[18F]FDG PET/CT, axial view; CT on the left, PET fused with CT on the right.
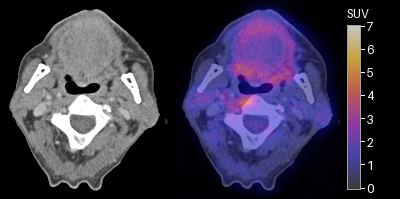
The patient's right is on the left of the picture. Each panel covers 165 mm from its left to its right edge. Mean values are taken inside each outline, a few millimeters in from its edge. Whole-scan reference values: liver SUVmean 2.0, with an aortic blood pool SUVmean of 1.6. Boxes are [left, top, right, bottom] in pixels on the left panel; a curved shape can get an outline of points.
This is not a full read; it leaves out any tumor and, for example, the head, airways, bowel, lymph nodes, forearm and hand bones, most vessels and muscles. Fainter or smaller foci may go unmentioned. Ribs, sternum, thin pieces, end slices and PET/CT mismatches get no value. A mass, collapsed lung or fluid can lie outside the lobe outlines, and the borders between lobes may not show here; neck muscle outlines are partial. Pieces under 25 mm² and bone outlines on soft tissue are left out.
Level of the upper cervical spine.
| Structure | Location | Uptake |
|---|---|---|
| cervical vertebra | [54, 97, 110, 149] | mean SUV 1.6 |
There is a focus of increased uptake at the level of the upper neck, right of the midline, next to the spine (SUV up to 4.3 here), at [58, 96, 78, 108]. Increased uptake at the level of the upper neck, near the midline, in front of the spine covers [60, 62, 118, 84] (SUV up to 3.7 here). A focus of increased uptake lies at the level of the upper neck, over 4 cm in front of the spine, near the midline, at [68, 22, 99, 41]; SUV up to 3.3 here. Uptake next to a vertebra can come from degenerative change or muscle, though infection, inflammation or a tumor can look alike.